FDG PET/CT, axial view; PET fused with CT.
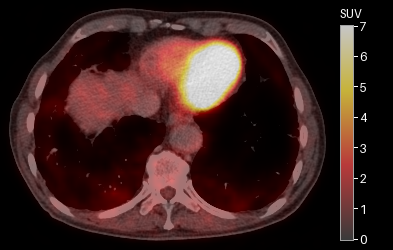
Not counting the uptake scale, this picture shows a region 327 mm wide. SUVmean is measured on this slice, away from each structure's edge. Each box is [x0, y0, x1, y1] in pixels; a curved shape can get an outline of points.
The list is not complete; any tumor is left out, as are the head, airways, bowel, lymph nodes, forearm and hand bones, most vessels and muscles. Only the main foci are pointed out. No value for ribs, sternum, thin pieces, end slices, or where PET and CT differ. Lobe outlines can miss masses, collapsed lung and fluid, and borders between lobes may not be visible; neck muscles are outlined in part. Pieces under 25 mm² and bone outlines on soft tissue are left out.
Lower chest and upper abdomen.
Structures:
- Liver: [65, 69, 150, 135]; SUVmean about 1.6
- Left lower lobe: [191, 68, 298, 210]; SUVmean about 0.6, well below the liver
- Right lower lobe: outline 74,71 75,75 70,77 64,89 61,111 83,140 92,143 119,122 117,128 120,131 132,128 144,119 164,125 161,141 144,160 138,187 132,195 127,195 126,201 112,207 98,208 104,195 99,188 91,188 92,182 83,179 73,181 78,185 75,187 62,181 54,195 37,167 34,120 43,91 50,79 and [82, 193, 94, 208]; SUVmean about 0.8, below the liver
- Right middle lobe: outline 97,32 115,32 124,37 115,64 108,65 102,59 51,78 65,57 73,57 67,54 74,45 78,42 74,46 84,51 86,40 80,40 and [119, 59, 126, 65]
- Left upper lobe: [237, 34, 272, 76] and [268, 62, 286, 75]
- Myocardium: [177, 40, 244, 108]; over SUV 7, where the scale ends
- Left ventricle: [199, 46, 236, 93]; over SUV 7, where the scale ends
- Right ventricle: [145, 37, 213, 84]; SUVmean about 2.8, above the liver
- Aorta: [170, 125, 203, 151]; SUVmean about 1.0, below the liver
- Inferior vena cava: [128, 91, 158, 116]; SUVmean about 1.1, below the liver
- Left deep back muscles: [173, 208, 223, 228]; SUVmean about 1.1
- Right deep back muscles: [117, 209, 163, 227]; SUVmean about 0.9
- Vertebrae (parts of two levels): [140, 152, 198, 215] and [165, 211, 172, 228]; SUVmean about 1.4
- Right ribs: [73, 29, 84, 39] and [36, 74, 46, 95] and [27, 112, 33, 130] and [28, 152, 35, 175] and outline 144,182 149,186 148,194 130,208 104,218 97,216 130,202 141,192 and [50, 197, 70, 215]
- Left ribs: [261, 32, 280, 53] and [294, 88, 303, 110] and [301, 125, 306, 144] and [293, 160, 301, 182] and outline 188,180 198,196 208,205 233,214 235,218 224,218 200,206 185,189 and [265, 197, 286, 215]